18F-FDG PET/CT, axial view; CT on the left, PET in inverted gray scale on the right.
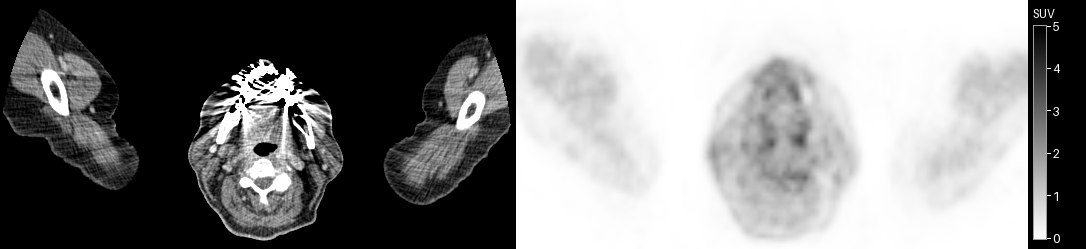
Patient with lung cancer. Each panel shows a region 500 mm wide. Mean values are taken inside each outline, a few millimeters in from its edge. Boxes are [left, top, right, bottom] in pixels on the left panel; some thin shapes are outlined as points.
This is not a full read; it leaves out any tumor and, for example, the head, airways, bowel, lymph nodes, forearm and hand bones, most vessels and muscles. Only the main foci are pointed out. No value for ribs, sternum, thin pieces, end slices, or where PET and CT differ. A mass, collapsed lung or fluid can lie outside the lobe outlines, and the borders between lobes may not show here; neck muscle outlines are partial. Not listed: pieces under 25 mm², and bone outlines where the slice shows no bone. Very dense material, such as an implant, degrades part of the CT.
Level of the upper cervical spine.
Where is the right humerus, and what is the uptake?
At [41, 68, 68, 115]; SUVmean about 1.0.
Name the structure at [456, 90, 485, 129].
Left humerus, SUVmean about 0.8.
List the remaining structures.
Cervical vertebrae (parts of two levels): [255, 160, 272, 174] and [250, 169, 258, 175] and [269, 169, 274, 175] and outline 284,173 289,176 291,182 286,189 275,188 267,192 266,202 268,203 261,202 261,196 252,186 241,186 239,183 242,178 246,178 259,190 266,190